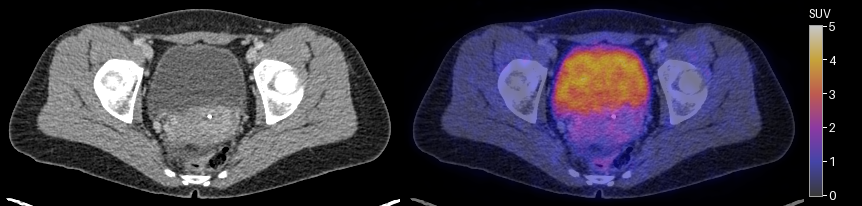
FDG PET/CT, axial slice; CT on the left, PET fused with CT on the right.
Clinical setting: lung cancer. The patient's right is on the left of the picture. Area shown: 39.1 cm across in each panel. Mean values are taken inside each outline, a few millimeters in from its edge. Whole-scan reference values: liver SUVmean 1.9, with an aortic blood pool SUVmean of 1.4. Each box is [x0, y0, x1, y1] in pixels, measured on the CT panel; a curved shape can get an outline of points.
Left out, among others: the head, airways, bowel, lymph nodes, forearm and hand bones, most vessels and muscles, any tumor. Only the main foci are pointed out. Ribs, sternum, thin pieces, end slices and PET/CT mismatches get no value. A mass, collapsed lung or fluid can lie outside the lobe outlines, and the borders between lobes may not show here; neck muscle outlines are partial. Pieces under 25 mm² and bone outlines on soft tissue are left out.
Pelvic level.
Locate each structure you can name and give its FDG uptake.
[{"structure": "urinary bladder", "location": "[154, 45, 244, 107]", "uptake": "peak SUV 4.3 in this picture"}, {"structure": "left external iliac or femoral artery", "location": "[255, 41, 263, 48]"}, {"structure": "right external iliac or femoral artery", "location": "[133, 38, 140, 45]"}, {"structure": "left external iliac or femoral vein", "location": "[246, 47, 257, 60]"}, {"structure": "right external iliac or femoral vein", "location": "[141, 44, 152, 59]"}, {"structure": "left gluteus maximus", "location": "outline 347,103 354,115 354,126 345,136 304,146 254,176 240,179 233,174 236,166 260,147 287,132 314,126 332,117", "uptake": "SUVmean 0.5"}, {"structure": "right gluteus maximus", "location": "outline 49,103 67,117 106,127 142,144 162,167 168,182 153,179 91,143 49,133 43,125 44,109", "uptake": "SUVmean 0.5"}, {"structure": "left gluteus medius", "location": "[307, 57, 346, 122]", "uptake": "SUVmean 0.5"}, {"structure": "right gluteus medius", "location": "[49, 52, 83, 117]", "uptake": "SUVmean 0.5"}, {"structure": "left gluteus minimus", "location": "[295, 57, 323, 117]", "uptake": "SUVmean 0.7"}, {"structure": "right gluteus minimus", "location": "[76, 61, 103, 111]", "uptake": "SUVmean 0.7"}, {"structure": "left iliopsoas", "location": "[261, 32, 303, 59]", "uptake": "SUVmean 0.7"}, {"structure": "right iliopsoas", "location": "[93, 29, 139, 59]", "uptake": "SUVmean 0.7"}, {"structure": "left ilium and acetabulum", "location": "[253, 60, 302, 123]", "uptake": "SUVmean 0.7"}, {"structure": "right ilium and acetabulum", "location": "[95, 60, 142, 122]", "uptake": "SUVmean 0.6"}, {"structure": "coccyx or lowest sacrum", "location": "[181, 175, 209, 185] and [166, 169, 174, 176] and [218, 172, 225, 177]"}, {"structure": "left femur", "location": "[272, 67, 302, 95]"}, {"structure": "right femur", "location": "[104, 72, 120, 89]"}]
Increased uptake in or close to the urinary bladder lies at [170, 76, 183, 82] and [212, 59, 222, 66]; highest among them: peak SUV 4.3 in this picture.